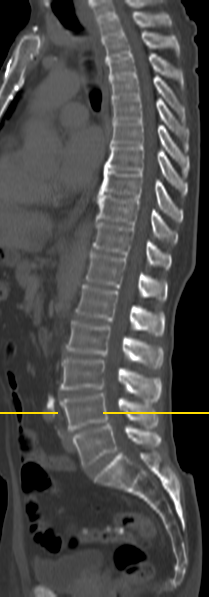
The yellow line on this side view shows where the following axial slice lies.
The line crosses the L4 vertebral body.
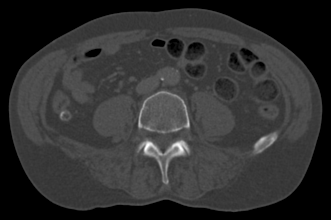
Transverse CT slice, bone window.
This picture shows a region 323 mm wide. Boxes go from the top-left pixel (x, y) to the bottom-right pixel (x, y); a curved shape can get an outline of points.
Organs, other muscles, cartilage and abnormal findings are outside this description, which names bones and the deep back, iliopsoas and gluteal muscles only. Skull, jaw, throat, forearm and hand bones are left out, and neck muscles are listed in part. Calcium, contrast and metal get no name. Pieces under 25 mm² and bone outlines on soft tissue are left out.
L4 vertebra: (138, 92) to (189, 133) and outline (147, 141) (162, 154) (174, 143) (183, 146) (186, 154) (173, 157) (167, 164) (167, 183) (162, 182) (157, 161) (142, 154). The part of L5 is at (182, 141) to (190, 153) and (136, 143) to (144, 151). Left ilium: (247, 131) to (278, 154). The left deep back muscles are at (172, 152) to (234, 197). Right deep back muscles: (92, 150) to (159, 195). Left psoas: (193, 93) to (231, 135). Right psoas at (95, 96) to (132, 135).